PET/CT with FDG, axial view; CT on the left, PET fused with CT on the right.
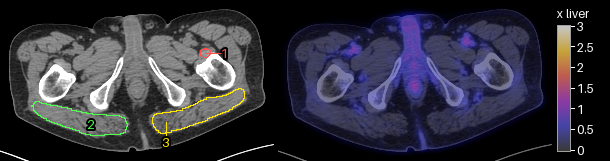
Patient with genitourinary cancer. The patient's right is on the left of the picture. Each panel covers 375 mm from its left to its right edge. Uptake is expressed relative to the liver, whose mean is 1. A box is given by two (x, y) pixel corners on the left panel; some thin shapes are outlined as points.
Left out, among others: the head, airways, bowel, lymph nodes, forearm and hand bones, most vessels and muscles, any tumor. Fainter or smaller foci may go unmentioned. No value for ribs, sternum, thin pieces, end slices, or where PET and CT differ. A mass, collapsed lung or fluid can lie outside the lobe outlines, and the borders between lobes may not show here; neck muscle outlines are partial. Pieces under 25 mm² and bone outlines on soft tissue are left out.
Pelvic level.
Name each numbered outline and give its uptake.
1: left iliopsoas
2: right gluteus maximus, mean uptake 0.2 times the liver's
3: left gluteus maximus, mean uptake 0.2 times the liver's
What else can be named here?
Right iliopsoas: (59, 61)-(64, 66)
Left inferior pubic (ischiopubic) ramus and ischium: outline (149, 57) (167, 79) (184, 90) (185, 95) (180, 104) (170, 103) (169, 94) (149, 64); mean uptake 0.3 times the liver's
Right inferior pubic (ischiopubic) ramus and ischium: outline (121, 57) (123, 61) (117, 76) (107, 91) (107, 105) (104, 109) (98, 109) (91, 101) (91, 93) (100, 88) (113, 75); mean uptake 0.4 times the liver's
Left femur: (196, 52)-(235, 89); mean uptake 0.2 times the liver's
Right femur: (38, 64)-(74, 102); mean uptake 0.2 times the liver's